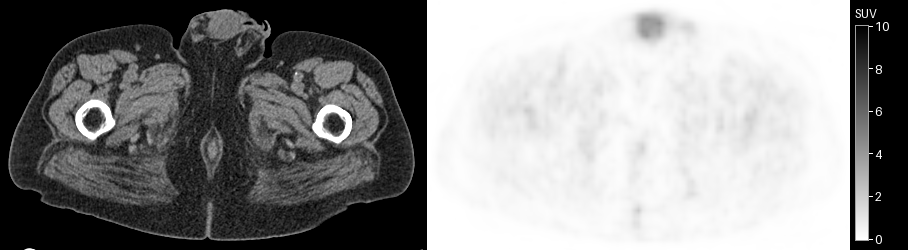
18F-FDG PET/CT, axial slice; CT on the left, PET in inverted gray scale on the right.
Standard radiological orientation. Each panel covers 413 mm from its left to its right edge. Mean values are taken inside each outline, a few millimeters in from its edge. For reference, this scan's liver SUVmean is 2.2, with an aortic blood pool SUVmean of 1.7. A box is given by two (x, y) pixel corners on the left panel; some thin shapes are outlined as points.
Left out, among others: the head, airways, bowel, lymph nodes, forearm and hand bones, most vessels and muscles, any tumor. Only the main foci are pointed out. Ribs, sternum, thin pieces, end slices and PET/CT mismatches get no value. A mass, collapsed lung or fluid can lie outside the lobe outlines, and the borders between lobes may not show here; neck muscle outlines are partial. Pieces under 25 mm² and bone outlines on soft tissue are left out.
Level of the upper thighs, below the pelvic bones.
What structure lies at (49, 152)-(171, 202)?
Right gluteus maximus, SUVmean 0.5.
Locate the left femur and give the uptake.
At (312, 104)-(351, 143); SUVmean 1.0.
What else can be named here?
Right femur: (75, 99)-(115, 139); SUVmean 1.1
Left gluteus maximus: (255, 155)-(371, 202); SUVmean 0.5